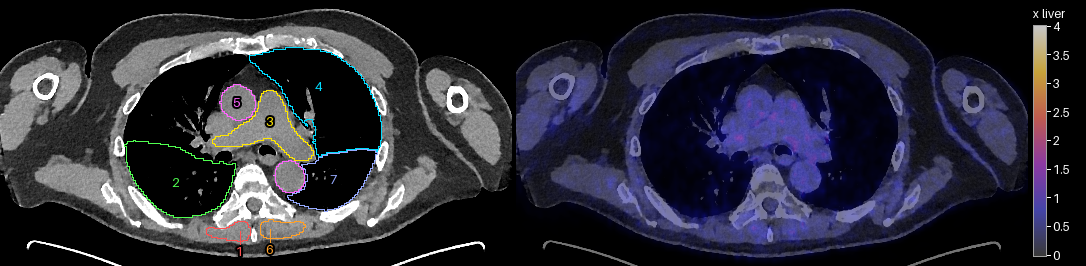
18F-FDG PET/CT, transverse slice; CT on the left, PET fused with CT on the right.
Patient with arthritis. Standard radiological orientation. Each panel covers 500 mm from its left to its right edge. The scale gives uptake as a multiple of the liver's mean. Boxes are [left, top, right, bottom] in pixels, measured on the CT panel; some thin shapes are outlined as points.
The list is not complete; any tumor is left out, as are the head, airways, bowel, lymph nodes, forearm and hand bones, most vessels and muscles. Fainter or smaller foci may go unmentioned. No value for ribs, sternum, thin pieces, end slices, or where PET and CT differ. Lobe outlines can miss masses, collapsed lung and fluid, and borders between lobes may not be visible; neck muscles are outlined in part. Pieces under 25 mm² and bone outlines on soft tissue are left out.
The slice passes through the chest.
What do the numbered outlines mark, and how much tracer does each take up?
1: right deep back muscles, mean uptake 0.6 times the liver's
2: right lower lobe, mean uptake 0.2 times the liver's
3: pulmonary artery, mean uptake 0.8 times the liver's
4: left upper lobe, mean uptake 0.2 times the liver's
5: aorta, mean uptake 0.7 times the liver's
6: left deep back muscles, mean uptake 0.6 times the liver's
7: left lower lobe, mean uptake 0.2 times the liver's
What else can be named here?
Right upper lobe: [124, 54, 246, 159]; mean uptake 0.2 times the liver's
Left humerus: [447, 86, 469, 113]; mean uptake 0.2 times the liver's
Right humerus: [32, 72, 59, 99]; mean uptake 0.4 times the liver's
Left scapula: outline 401,187 404,189 401,202 395,208 385,212 375,225 368,225 371,218 377,218 384,211 391,196
Right scapula: outline 106,183 119,198 123,210 129,214 133,221 139,221 139,225 133,225 123,214 119,205 110,203 104,197 101,187
Sternum: [232, 36, 270, 54]
Vertebrae (parts of two levels): [236, 164, 264, 185] and outline 250,190 263,190 273,206 291,212 291,220 242,217 225,228 218,228 216,221 219,216 237,207 241,193 and [250, 230, 257, 242]; mean uptake 0.5 times the liver's
Right ribs: [160, 53, 190, 72] and [123, 93, 139, 114] and [115, 136, 123, 155] and outline 129,185 136,188 136,191 169,222 183,225 164,226 149,217 135,203 127,187 and [213, 192, 237, 220]
Left ribs: [323, 45, 342, 57] and [371, 87, 385, 114] and [375, 141, 387, 169] and [269, 189, 295, 212] and [315, 201, 359, 221]